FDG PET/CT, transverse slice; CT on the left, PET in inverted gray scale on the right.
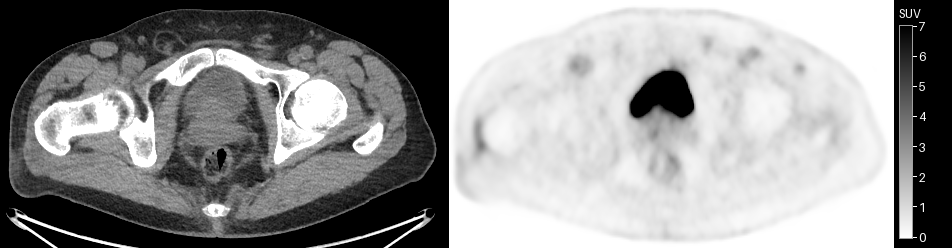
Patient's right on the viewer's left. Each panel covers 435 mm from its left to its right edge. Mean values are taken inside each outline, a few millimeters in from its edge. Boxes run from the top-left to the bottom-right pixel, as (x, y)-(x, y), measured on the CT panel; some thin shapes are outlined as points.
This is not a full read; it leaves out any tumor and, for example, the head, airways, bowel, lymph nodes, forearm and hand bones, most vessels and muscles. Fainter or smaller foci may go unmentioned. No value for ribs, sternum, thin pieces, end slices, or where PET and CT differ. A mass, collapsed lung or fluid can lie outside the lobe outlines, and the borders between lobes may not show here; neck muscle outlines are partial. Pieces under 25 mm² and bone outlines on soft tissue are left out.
Pelvis.
The urinary bladder is at (183, 68)-(246, 119), peak over SUV 7, where the scale ends. Left external iliac or femoral artery: (299, 45)-(312, 58). The right femoral artery is at (123, 54)-(134, 66). Left external iliac or femoral vein: (287, 52)-(300, 65). Right femoral vein: (133, 57)-(144, 69). Left gluteus maximus, (240, 154)-(376, 218), SUVmean about 0.7. Right gluteus maximus, (32, 155)-(191, 214), SUVmean about 0.7. Left iliopsoas, (312, 49)-(349, 74), SUVmean about 0.7. The right iliopsoas is at (87, 62)-(120, 86), SUVmean about 0.7. Left acetabulum, ischium and pubic bone outline (221, 49) (236, 52) (271, 70) (295, 69) (306, 73) (305, 84) (291, 90) (286, 97) (283, 112) (288, 119) (321, 133) (322, 138) (275, 163) (278, 94) (240, 72) (217, 64) (216, 53): SUVmean about 1.0. Right ischium (121, 108)-(155, 166): SUVmean about 0.8. Right pubic bone (157, 49)-(212, 85): SUVmean about 0.9. The coccyx or lowest sacrum is at (205, 204)-(227, 215). Left femur, (292, 79)-(347, 133) and (354, 120)-(382, 153), SUVmean about 0.4. The right femur is at (35, 88)-(134, 155), SUVmean about 0.5.